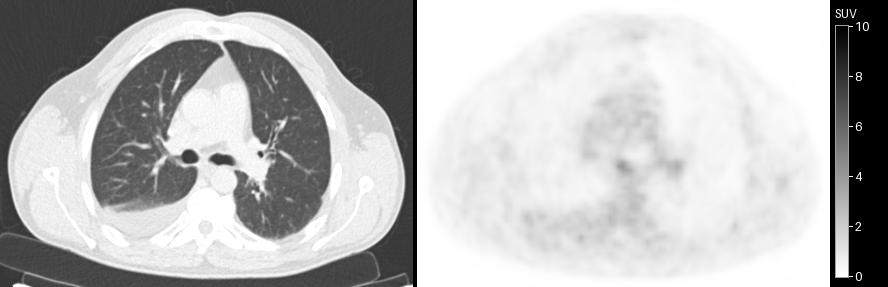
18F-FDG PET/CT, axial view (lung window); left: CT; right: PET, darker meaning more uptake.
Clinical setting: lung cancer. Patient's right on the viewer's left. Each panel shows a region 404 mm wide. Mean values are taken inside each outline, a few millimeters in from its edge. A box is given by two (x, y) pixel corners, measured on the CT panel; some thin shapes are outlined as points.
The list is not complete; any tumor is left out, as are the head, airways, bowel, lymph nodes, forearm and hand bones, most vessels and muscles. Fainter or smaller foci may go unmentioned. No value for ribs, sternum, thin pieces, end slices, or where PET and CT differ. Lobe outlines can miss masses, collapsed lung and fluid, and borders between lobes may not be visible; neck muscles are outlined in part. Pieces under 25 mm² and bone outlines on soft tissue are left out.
Thoracic level.
| Structure | Location | Uptake |
|---|---|---|
| left lower lobe | (233, 170)-(321, 238) | SUVmean 0.6 |
| right lower lobe | outline (186, 167) (195, 167) (196, 177) (187, 194) (179, 200) (141, 211) (116, 212) (109, 207) (130, 204) (160, 187) (170, 186) | - |
| left upper lobe | (223, 41)-(330, 194) | SUVmean 0.4 |
| right upper lobe | (91, 39)-(222, 208) | SUVmean 0.6 |
| aorta | (182, 92)-(215, 126) and (211, 167)-(236, 192) | SUVmean 1.6 |
| pulmonary artery | outline (228, 84) (244, 89) (241, 138) (253, 154) (267, 164) (267, 171) (261, 178) (251, 174) (234, 158) (224, 140) (171, 148) (174, 139) (189, 136) (213, 120) (220, 89) | SUVmean 1.7 |
| left deep back muscles | (208, 244)-(250, 263) | SUVmean 1.1 |
| right deep back muscles | (159, 243)-(196, 263) | SUVmean 1.1 |
| left scapula | outline (364, 176) (371, 179) (372, 187) (361, 195) (352, 218) (326, 242) (314, 248) (316, 242) (337, 231) (352, 215) (360, 192) (359, 180) | - |
| right scapula | outline (51, 167) (58, 170) (57, 192) (60, 201) (79, 230) (93, 240) (93, 246) (88, 244) (72, 224) (56, 197) (55, 185) (45, 177) (44, 170) | - |
| sternum | (200, 22)-(233, 38) | - |
| vertebrae (parts of two levels) | outline (206, 189) (218, 196) (221, 226) (241, 244) (239, 248) (228, 245) (219, 237) (208, 237) (214, 229) (209, 218) (202, 218) (196, 224) (201, 237) (190, 237) (173, 245) (174, 239) (190, 226) (190, 202) (196, 215) (211, 211) (208, 204) (213, 202) (202, 192) and (197, 239)-(210, 252) | - |
| right ribs | (129, 39)-(157, 66) and (82, 113)-(95, 158) and (82, 184)-(93, 214) and outline (182, 213) (186, 214) (187, 223) (167, 243) (161, 246) (150, 242) (152, 237) (173, 224) and (103, 226)-(127, 245) | - |
| left ribs | (317, 95)-(335, 128) and (331, 164)-(339, 197) and outline (230, 211) (238, 225) (275, 246) (248, 248) (224, 225) (224, 218) and (300, 216)-(324, 242) | - |
There is a focus of increased uptake in the chest, near the midline, next to the aorta (peak SUV 4.0 in this picture), at (200, 161)-(211, 171).